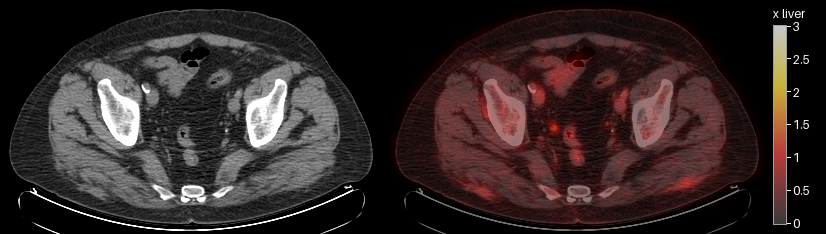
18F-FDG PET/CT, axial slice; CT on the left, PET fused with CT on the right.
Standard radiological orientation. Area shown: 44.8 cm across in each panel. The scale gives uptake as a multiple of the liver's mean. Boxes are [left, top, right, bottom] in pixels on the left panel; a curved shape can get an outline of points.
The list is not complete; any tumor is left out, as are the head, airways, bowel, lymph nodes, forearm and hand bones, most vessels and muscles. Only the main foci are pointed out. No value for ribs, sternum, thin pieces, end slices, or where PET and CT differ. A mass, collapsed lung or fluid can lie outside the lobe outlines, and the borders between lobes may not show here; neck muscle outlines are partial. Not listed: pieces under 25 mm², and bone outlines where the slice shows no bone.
Pelvis.
Left external iliac artery: [235, 90, 241, 97]. Right external iliac artery: [142, 83, 149, 93]. Left external iliac vein at [228, 96, 239, 112]. The right external iliac vein is at [147, 90, 157, 105]. Left gluteus maximus [228, 143, 332, 202]: about 0.3 x liver. The right gluteus maximus is at [53, 135, 157, 207], about 0.4 x liver. The left gluteus medius is at [286, 90, 333, 148], about 0.3 x liver. The right gluteus medius is at [50, 89, 87, 141], about 0.4 x liver. The left gluteus minimus is at outline 298,85 307,91 301,117 286,136 276,142 289,113 293,90, about 0.3 x liver. Right gluteus minimus, outline 81,82 87,87 92,107 113,141 99,136 80,114 76,103 76,88, about 0.3 x liver. The left iliopsoas muscle is at [244, 64, 291, 101], about 0.3 x liver. Right iliopsoas muscle, [92, 65, 139, 101], about 0.3 x liver. The left iliac bone is at [247, 79, 286, 146], about 0.4 x liver. The right iliac bone is at [97, 79, 138, 145], about 0.5 x liver. Sacrum [181, 186, 204, 202] and [153, 185, 173, 199] and [213, 186, 231, 196]: about 0.3 x liver.